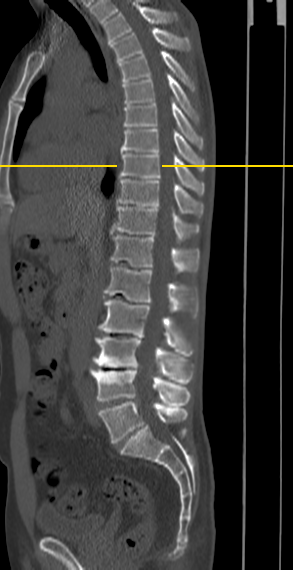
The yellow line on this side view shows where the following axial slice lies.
The line crosses the T9 vertebral body.
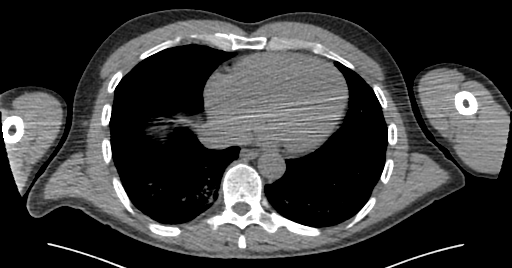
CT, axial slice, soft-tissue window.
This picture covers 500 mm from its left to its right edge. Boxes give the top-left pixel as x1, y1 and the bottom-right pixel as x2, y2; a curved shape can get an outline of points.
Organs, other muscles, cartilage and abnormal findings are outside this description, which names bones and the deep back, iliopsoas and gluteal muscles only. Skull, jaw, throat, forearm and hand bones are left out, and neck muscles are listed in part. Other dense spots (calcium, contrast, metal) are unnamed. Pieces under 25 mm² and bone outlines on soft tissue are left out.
Labeled structures:
Part of T8: x1=238 y1=235 x2=245 y2=247
T9 vertebra: x1=208 y1=164 x2=277 y2=231
Left 4th rib: x1=320 y1=47 x2=353 y2=68
Left 5th rib: x1=374 y1=86 x2=385 y2=107
Left 6th rib: x1=389 y1=124 x2=396 y2=143
Left 7th rib: x1=381 y1=160 x2=393 y2=182
Left 8th rib: x1=348 y1=198 x2=374 y2=227
Left 9th rib: outline 273,212 301,226 317,229 319,233 304,234 289,230 284,225 278,224 271,214
Right 4th rib: x1=141 y1=41 x2=171 y2=57
Right 5th rib: x1=109 y1=72 x2=120 y2=91
Right 6th rib: x1=103 y1=104 x2=110 y2=123
Right 7th rib: x1=103 y1=140 x2=110 y2=162
Right 8th rib: x1=114 y1=180 x2=133 y2=213
Right 9th rib: x1=151 y1=225 x2=180 y2=234
Sternum: x1=229 y1=34 x2=266 y2=48
Left humerus: x1=455 y1=91 x2=477 y2=114
Right humerus: x1=2 y1=116 x2=23 y2=143
Left deep back muscles: x1=248 y1=226 x2=296 y2=247
Right deep back muscles: x1=188 y1=226 x2=237 y2=247